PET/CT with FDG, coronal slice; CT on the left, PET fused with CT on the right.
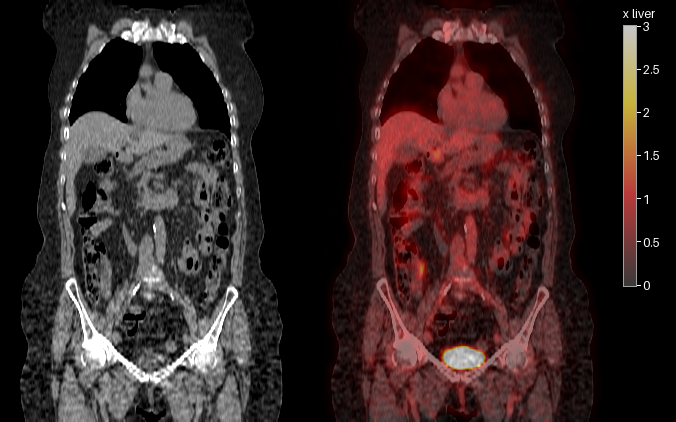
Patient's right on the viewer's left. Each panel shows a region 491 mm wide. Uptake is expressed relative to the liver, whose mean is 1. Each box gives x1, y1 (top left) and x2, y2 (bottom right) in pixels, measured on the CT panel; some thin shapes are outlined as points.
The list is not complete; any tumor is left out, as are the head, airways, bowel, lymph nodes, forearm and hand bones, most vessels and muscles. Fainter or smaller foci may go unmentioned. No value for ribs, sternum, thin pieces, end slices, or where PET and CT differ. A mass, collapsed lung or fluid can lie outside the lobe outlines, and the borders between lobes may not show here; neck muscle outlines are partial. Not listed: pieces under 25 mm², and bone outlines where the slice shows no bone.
The plane lies in the front part of the trunk.
| Structure | Location | Uptake |
|---|---|---|
| urinary bladder | x1=136 y1=350 x2=170 y2=368 | peak above 3 times the liver's mean, the top of the scale |
| gallbladder | x1=81 y1=147 x2=106 y2=162 | mean uptake 0.6 times the liver's |
| liver | outline 85,113 107,113 111,119 118,119 119,122 128,125 129,128 139,128 140,131 160,131 161,134 171,134 171,137 165,143 161,143 160,146 152,146 151,149 148,149 147,152 141,152 140,155 137,152 133,152 132,155 125,155 124,146 120,147 120,152 119,149 116,152 111,152 110,149 104,149 103,146 86,146 80,156 80,168 77,169 73,178 74,196 76,197 74,200 74,212 72,215 68,215 67,200 65,199 67,144 75,119 80,119 | mean uptake on this slice 0.9 times the whole liver's mean |
| left lower lobe | x1=208 y1=122 x2=230 y2=137 | - |
| right middle lobe | x1=69 y1=78 x2=130 y2=121 | mean uptake 0.3 times the liver's |
| left upper lobe | x1=154 y1=44 x2=228 y2=127 | mean uptake 0.2 times the liver's |
| right upper lobe | x1=80 y1=38 x2=141 y2=83 | mean uptake 0.2 times the liver's |
| pancreas | x1=129 y1=150 x2=177 y2=177 | mean uptake 0.7 times the liver's |
| stomach | x1=166 y1=134 x2=190 y2=158 | mean uptake 0.6 times the liver's |
| myocardium | outline 171,91 173,94 184,94 185,97 189,97 195,109 195,124 189,130 183,130 182,133 166,130 160,124 158,118 158,100 160,97 170,94 | mean uptake 0.7 times the liver's |
| right atrium | x1=125 y1=84 x2=142 y2=124 | mean uptake 0.7 times the liver's |
| left ventricle | x1=166 y1=100 x2=191 y2=127 | mean uptake 0.7 times the liver's |
| right ventricle | x1=137 y1=81 x2=170 y2=130 | mean uptake 0.7 times the liver's |
| aorta | x1=154 y1=216 x2=165 y2=262 and x1=140 y1=66 x2=151 y2=77 and x1=144 y1=81 x2=153 y2=93 | mean uptake 0.9 times the liver's |
| left iliac artery | outline 163,275 165,275 168,287 171,288 172,291 176,291 176,293 179,294 181,302 178,302 177,299 173,299 169,291 167,290 165,281 163,280 | - |
| right iliac artery | outline 132,284 138,284 137,290 135,291 134,296 129,300 123,315 115,327 117,316 121,312 122,306 125,305 | - |
| left iliac vein | x1=155 y1=278 x2=166 y2=290 | - |
| left external iliac or femoral vein | x1=182 y1=334 x2=188 y2=343 | - |
| right common iliac vein | x1=135 y1=272 x2=144 y2=283 | - |
| right external iliac or femoral vein | x1=113 y1=331 x2=119 y2=343 | - |
| inferior vena cava | x1=140 y1=234 x2=153 y2=265 | - |
| pulmonary artery | x1=155 y1=72 x2=171 y2=87 | mean uptake 0.8 times the liver's |
| left gluteus medius | x1=233 y1=300 x2=247 y2=349 | mean uptake 0.3 times the liver's |
| right gluteus medius | x1=52 y1=291 x2=71 y2=355 | mean uptake 0.4 times the liver's |
| left gluteus minimus | x1=221 y1=313 x2=233 y2=352 | mean uptake 0.3 times the liver's |
| right gluteus minimus | x1=67 y1=303 x2=80 y2=352 | mean uptake 0.4 times the liver's |
| left iliopsoas | x1=182 y1=297 x2=224 y2=343 and x1=206 y1=363 x2=225 y2=387 | mean uptake 0.4 times the liver's |
| right iliopsoas | outline 122,288 126,288 126,293 117,315 113,319 110,337 107,340 106,337 101,337 95,325 90,321 84,308 83,300 90,309 93,309 94,313 98,313 99,316 105,316 109,303 and x1=81 y1=372 x2=96 y2=387 | mean uptake 0.5 times the liver's |
| left hip bone | outline 228,288 234,288 236,299 233,300 222,319 215,349 201,349 193,365 176,365 169,374 161,377 157,383 154,380 150,380 150,375 153,372 161,372 166,366 176,363 177,359 183,353 186,353 193,344 204,340 212,325 217,321 218,316 221,315 | mean uptake 0.5 times the liver's |
| right hip bone | outline 69,278 74,278 80,302 96,333 102,334 102,337 111,344 116,353 126,359 127,363 132,363 136,369 145,372 148,375 147,380 138,380 136,375 129,371 122,362 107,362 106,356 100,349 95,349 94,346 83,346 84,331 81,324 81,316 78,312 78,306 75,305 66,287 66,281 | mean uptake 0.6 times the liver's |
| left clavicle | x1=161 y1=25 x2=174 y2=37 | - |
| right clavicle | x1=133 y1=22 x2=147 y2=33 | - |
| left femur | x1=195 y1=350 x2=216 y2=371 | mean uptake 0.3 times the liver's |
| right femur | x1=81 y1=344 x2=105 y2=368 | mean uptake 0.4 times the liver's |
| sternum | x1=141 y1=28 x2=162 y2=40 | - |
| vertebra | x1=145 y1=278 x2=157 y2=280 | - |
| right ribs | x1=122 y1=31 x2=126 y2=40 and x1=100 y1=47 x2=103 y2=52 and x1=84 y1=66 x2=87 y2=71 and x1=73 y1=81 x2=77 y2=87 and x1=67 y1=94 x2=72 y2=99 and x1=64 y1=109 x2=69 y2=118 and x1=64 y1=128 x2=67 y2=140 and x1=62 y1=153 x2=64 y2=158 and x1=61 y1=175 x2=63 y2=183 and x1=62 y1=203 x2=63 y2=208 | - |
| left ribs | x1=181 y1=38 x2=184 y2=43 and x1=201 y1=56 x2=203 y2=62 and x1=215 y1=75 x2=217 y2=80 and x1=222 y1=91 x2=226 y2=96 and x1=227 y1=103 x2=231 y2=112 and x1=230 y1=116 x2=234 y2=124 and x1=231 y1=134 x2=235 y2=146 and x1=234 y1=163 x2=236 y2=171 and x1=237 y1=188 x2=240 y2=196 | - |